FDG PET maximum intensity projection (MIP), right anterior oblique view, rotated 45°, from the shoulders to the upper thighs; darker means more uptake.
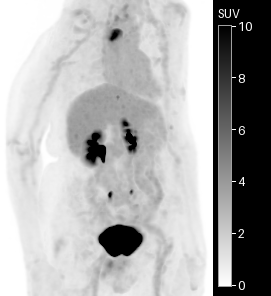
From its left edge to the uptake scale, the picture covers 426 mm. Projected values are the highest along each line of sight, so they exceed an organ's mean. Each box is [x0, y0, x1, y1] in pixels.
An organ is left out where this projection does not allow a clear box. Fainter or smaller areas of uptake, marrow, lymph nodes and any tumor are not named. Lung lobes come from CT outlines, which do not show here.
The liver is at [66, 83, 163, 160], projected value about SUV 3.6. Left kidney [117, 114, 145, 159]: peak over SUV 10, where the scale ends. The right kidney is at [79, 127, 108, 170], peak over SUV 10, where the scale ends. The urinary bladder is at [95, 223, 152, 257], peak over SUV 10, where the scale ends.
Focal uptake over the aorta, at [107, 28, 123, 42]: peak over SUV 10, where the scale ends.
Further areas of uptake project over the abdomen or pelvis at [107, 190, 113, 199]; peak over SUV 10, where the scale ends.